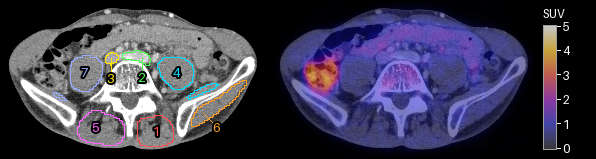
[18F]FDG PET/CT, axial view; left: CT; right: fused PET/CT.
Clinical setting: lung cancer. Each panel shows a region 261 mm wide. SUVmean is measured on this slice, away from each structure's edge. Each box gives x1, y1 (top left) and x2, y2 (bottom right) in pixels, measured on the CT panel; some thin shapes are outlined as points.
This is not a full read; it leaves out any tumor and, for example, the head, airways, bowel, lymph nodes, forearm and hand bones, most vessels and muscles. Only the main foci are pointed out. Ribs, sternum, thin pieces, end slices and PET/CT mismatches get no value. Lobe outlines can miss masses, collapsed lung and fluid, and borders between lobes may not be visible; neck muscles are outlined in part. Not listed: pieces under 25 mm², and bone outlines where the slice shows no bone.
Lower abdomen, at the iliac crests.
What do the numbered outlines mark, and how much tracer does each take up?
1: left deep back muscles, SUVmean 0.5
2: left common iliac vein
3: right common iliac vein
4: left psoas and iliacus, SUVmean 0.6
5: right deep back muscles, SUVmean 0.5
6: left gluteus medius, SUVmean 0.7
7: right psoas and iliacus, SUVmean 0.7
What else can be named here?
Left common iliac artery: x1=153 y1=55 x2=158 y2=60
Right iliac artery: x1=116 y1=46 x2=122 y2=52
Right gluteus medius: x1=40 y1=104 x2=56 y2=117
Left ilium: outline 247,57 255,60 252,71 218,96 197,105 190,115 184,136 179,136 176,128 179,107 185,101 195,100 224,86; SUVmean 0.8
Right ilium: outline 20,78 75,110 73,125 66,126 52,108 34,99 23,88; SUVmean 0.8
Vertebra: x1=91 y1=61 x2=155 y2=100 and outline 111,98 118,98 121,105 128,110 135,109 144,98 144,102 152,109 150,113 140,113 133,118 132,136 126,134 128,126 125,118 118,111 114,111; SUVmean 1.4